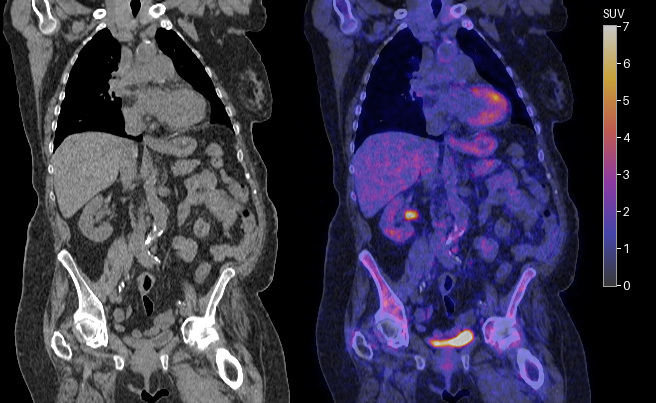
PET/CT with FDG, coronal slice; left: CT; right: fused PET/CT.
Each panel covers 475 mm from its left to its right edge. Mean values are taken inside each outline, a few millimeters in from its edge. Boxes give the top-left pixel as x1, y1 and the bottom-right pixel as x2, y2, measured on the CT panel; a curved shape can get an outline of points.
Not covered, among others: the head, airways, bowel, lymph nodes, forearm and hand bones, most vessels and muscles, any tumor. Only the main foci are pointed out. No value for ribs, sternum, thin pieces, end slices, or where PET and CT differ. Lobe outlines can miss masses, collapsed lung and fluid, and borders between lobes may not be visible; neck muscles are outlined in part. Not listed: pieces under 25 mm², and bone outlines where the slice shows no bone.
The plane lies in the middle of the trunk.
| Structure | Location | Uptake |
|---|---|---|
| bladder | x1=123 y1=330 x2=172 y2=346 | peak above the display maximum of SUV 7 |
| right kidney | x1=79 y1=195 x2=111 y2=241 | mean SUV 2.3, above the liver |
| liver | x1=53 y1=133 x2=123 y2=216 and x1=133 y1=144 x2=137 y2=156 | mean SUV 1.9 |
| lower lobe of the right lung | x1=53 y1=99 x2=126 y2=149 and x1=133 y1=135 x2=140 y2=140 | mean SUV 0.5, well below the liver |
| middle lobe of the right lung | x1=63 y1=86 x2=120 y2=108 | mean SUV 0.7, well below the liver |
| upper lobe of the left lung | outline 159,28 170,30 176,34 201,64 214,88 215,95 222,103 230,125 211,123 211,105 207,97 178,74 176,67 173,65 173,60 159,48 156,38 | mean SUV 0.5, well below the liver |
| upper lobe of the right lung | x1=65 y1=28 x2=120 y2=95 | mean SUV 0.5, well below the liver |
| pancreas | x1=174 y1=159 x2=199 y2=173 | mean SUV 2.2, above the liver |
| stomach with its contents | x1=151 y1=137 x2=196 y2=156 | mean SUV 2.5, above the liver |
| left lobe of the thyroid | x1=133 y1=4 x2=146 y2=29 | - |
| right lobe of the thyroid | x1=117 y1=0 x2=132 y2=29 | mean SUV 1.4, below the liver |
| heart muscle | outline 171,86 187,86 197,92 205,101 205,115 199,123 187,128 167,128 161,125 159,120 169,124 182,124 194,118 198,111 198,105 192,96 181,91 179,93 169,93 | mean SUV 2.7, above the liver |
| left atrium | x1=132 y1=86 x2=167 y2=117 | mean SUV 1.4, below the liver |
| right atrium | x1=124 y1=107 x2=140 y2=123 | mean SUV 1.2, below the liver |
| left ventricle | x1=160 y1=92 x2=197 y2=123 | mean SUV 2.2, above the liver |
| aorta | x1=143 y1=165 x2=167 y2=237 and x1=136 y1=43 x2=155 y2=61 | mean SUV 1.4, below the liver |
| left common iliac artery | outline 148,240 151,243 146,248 150,253 158,257 160,261 159,263 155,263 151,260 146,252 145,244 | - |
| left external iliac artery | x1=176 y1=300 x2=184 y2=305 | - |
| right iliac artery | x1=117 y1=281 x2=123 y2=301 | - |
| left iliac vein | x1=136 y1=244 x2=152 y2=267 | mean SUV 1.3, below the liver |
| left external iliac or femoral vein | x1=179 y1=306 x2=186 y2=316 | - |
| right iliac vein | x1=123 y1=240 x2=137 y2=275 and x1=110 y1=289 x2=116 y2=301 | mean SUV 1.2, below the liver |
| IVC | x1=119 y1=139 x2=136 y2=186 and x1=124 y1=116 x2=144 y2=136 and x1=131 y1=216 x2=144 y2=239 | mean SUV 1.6, below the liver |
| portal or splenic vein | x1=173 y1=167 x2=175 y2=171 | - |
| pulmonary artery | x1=121 y1=56 x2=172 y2=83 | mean SUV 1.2, below the liver |
| right gluteus maximus | x1=59 y1=364 x2=74 y2=398 | mean SUV 0.6 |
| left gluteus medius | x1=232 y1=291 x2=244 y2=320 | mean SUV 0.9 |
| right gluteus medius | x1=49 y1=264 x2=65 y2=331 | mean SUV 0.8 |
| left gluteus minimus | x1=220 y1=285 x2=233 y2=323 | mean SUV 0.8 |
| right gluteus minimus | x1=58 y1=277 x2=76 y2=331 | mean SUV 0.7 |
| left iliopsoas muscle | x1=184 y1=279 x2=217 y2=314 and x1=220 y1=336 x2=224 y2=340 | mean SUV 1.1 |
| right iliopsoas muscle | outline 120,234 126,244 121,275 114,288 108,291 102,299 99,299 86,284 80,272 81,270 90,279 97,281 104,271 110,244 | mean SUV 1.2 |
| left iliac bone and acetabulum | outline 227,266 228,268 230,266 233,268 234,275 225,283 222,295 215,304 213,321 201,326 191,344 185,342 181,331 183,322 192,315 193,317 204,316 210,296 224,268 | mean SUV 2.1 |
| left ischiopubic ramus | x1=159 y1=352 x2=167 y2=370 | - |
| right iliac bone and acetabulum | outline 62,249 69,253 75,264 76,271 79,272 85,284 101,304 107,336 106,346 93,348 87,344 86,339 93,336 95,330 90,323 77,323 74,318 79,308 79,296 70,272 57,256 | mean SUV 2.4 |
| right ischiopubic ramus | x1=112 y1=356 x2=123 y2=368 | - |
| left clavicle | x1=149 y1=4 x2=164 y2=18 | mean SUV 1.6 |
| right clavicle | x1=93 y1=9 x2=105 y2=18 | mean SUV 1.1 |
| left femur | outline 199,326 213,326 217,334 216,346 226,349 237,360 241,369 242,380 236,389 233,389 222,380 216,363 215,347 210,344 203,350 199,350 195,338 196,330 | mean SUV 1.5 |
| right femur | x1=51 y1=332 x2=70 y2=359 and x1=75 y1=319 x2=95 y2=340 | mean SUV 0.9 |
| right humerus | x1=32 y1=0 x2=55 y2=33 | mean SUV 1.6 |
| right ribs | x1=96 y1=24 x2=104 y2=31 and x1=84 y1=37 x2=90 y2=44 and x1=70 y1=54 x2=76 y2=63 and x1=63 y1=73 x2=67 y2=83 and x1=59 y1=92 x2=64 y2=100 and x1=54 y1=105 x2=59 y2=113 and x1=51 y1=122 x2=56 y2=130 and x1=49 y1=142 x2=52 y2=151 and x1=48 y1=165 x2=51 y2=171 and x1=49 y1=191 x2=53 y2=200 | - |
| left ribs | x1=161 y1=21 x2=170 y2=29 and x1=177 y1=34 x2=183 y2=40 and x1=191 y1=49 x2=199 y2=57 and x1=206 y1=67 x2=210 y2=78 and x1=216 y1=88 x2=220 y2=96 and x1=225 y1=107 x2=231 y2=115 and x1=232 y1=126 x2=237 y2=134 and x1=237 y1=150 x2=242 y2=158 and x1=246 y1=174 x2=248 y2=177 | - |
Increased uptake in or close to the right kidney lies at x1=104 y1=210 x2=115 y2=218; peak above the display maximum of SUV 7.